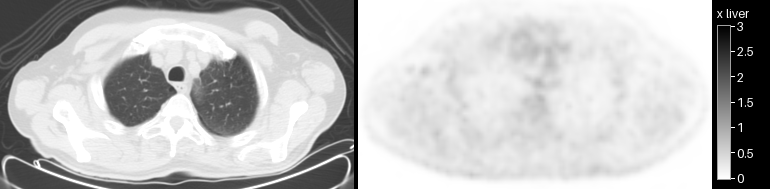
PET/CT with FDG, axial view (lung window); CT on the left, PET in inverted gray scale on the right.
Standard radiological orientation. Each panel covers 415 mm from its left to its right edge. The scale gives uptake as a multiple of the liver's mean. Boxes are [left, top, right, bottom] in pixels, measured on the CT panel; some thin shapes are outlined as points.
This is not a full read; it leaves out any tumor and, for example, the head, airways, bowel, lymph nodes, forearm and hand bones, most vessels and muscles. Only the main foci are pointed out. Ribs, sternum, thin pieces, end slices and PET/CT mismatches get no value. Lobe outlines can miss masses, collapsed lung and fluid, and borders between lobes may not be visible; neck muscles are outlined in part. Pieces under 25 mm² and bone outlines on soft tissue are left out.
The slice passes through the chest.
Outlined structures:
- Left upper lobe: [190, 52, 258, 136]; mean uptake 0.2 times the liver's
- Right upper lobe: [103, 53, 175, 126]; mean uptake 0.2 times the liver's
- Left deep back muscles: [178, 138, 203, 156]; mean uptake 0.3 times the liver's
- Right deep back muscles: [143, 136, 168, 157]; mean uptake 0.3 times the liver's
- Left scapula: outline 301,101 306,103 307,108 293,125 283,159 274,161 267,147 259,145 248,148 261,139 272,142 283,135 288,126 291,105; mean uptake 0.3 times the liver's
- Right scapula: outline 60,101 68,102 88,128 105,136 87,137 82,141 89,154 88,160 77,159 65,126 53,114 54,107; mean uptake 0.4 times the liver's
- Sternum: [157, 23, 207, 47]
- Vertebrae (parts of two levels): [164, 95, 192, 117] and outline 166,118 169,118 169,127 175,134 187,121 192,130 202,138 202,143 199,144 185,135 143,136 147,129 160,124 and [169, 136, 178, 156]; mean uptake 0.6 times the liver's
- Right ribs: [124, 40, 144, 56] and [94, 84, 103, 109] and [139, 114, 162, 133] and [108, 122, 123, 133]
- Left ribs: [222, 48, 228, 58] and [254, 64, 267, 107] and [191, 116, 210, 143] and [231, 132, 252, 146]